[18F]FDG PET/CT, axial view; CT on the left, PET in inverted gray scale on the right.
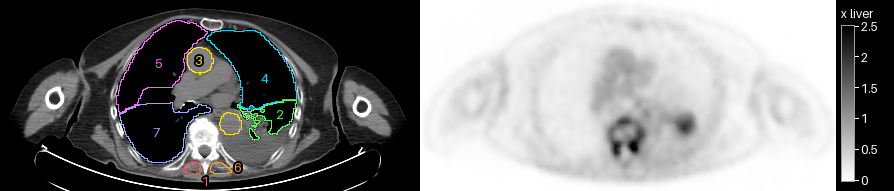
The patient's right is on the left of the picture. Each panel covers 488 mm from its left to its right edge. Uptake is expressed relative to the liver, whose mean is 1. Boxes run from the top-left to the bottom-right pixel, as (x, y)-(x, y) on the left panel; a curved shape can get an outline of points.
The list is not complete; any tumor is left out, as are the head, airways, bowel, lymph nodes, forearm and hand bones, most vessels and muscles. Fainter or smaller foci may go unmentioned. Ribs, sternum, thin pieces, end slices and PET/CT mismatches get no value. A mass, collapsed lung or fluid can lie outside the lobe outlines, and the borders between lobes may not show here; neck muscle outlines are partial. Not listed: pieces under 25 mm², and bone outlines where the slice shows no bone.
The slice passes through the chest.
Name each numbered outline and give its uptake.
1: right deep back muscles
2: left lower lobe
3: aorta, mean uptake 0.8 times the liver's
4: left upper lobe, mean uptake 0.2 times the liver's
5: right upper lobe, mean uptake 0.2 times the liver's
6: left deep back muscles
7: right lower lobe, mean uptake 0.2 times the liver's
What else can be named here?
Right middle lobe: (138, 88)-(173, 103)
Pulmonary artery: (178, 62)-(231, 100); mean uptake 0.8 times the liver's
Left humerus: (352, 96)-(370, 116); mean uptake 0.2 times the liver's
Right humerus: (46, 86)-(64, 108); mean uptake 0.2 times the liver's
Sternum: (200, 18)-(222, 30)
Vertebrae (parts of two levels): (190, 119)-(216, 143) and (191, 142)-(201, 158) and (207, 144)-(217, 158) and (202, 162)-(209, 172)
Right ribs: (123, 52)-(133, 70) and (111, 86)-(116, 99) and (111, 107)-(116, 119) and (117, 124)-(123, 137) and (165, 145)-(190, 169) and (130, 148)-(141, 163)
Left ribs: (287, 60)-(297, 75) and (297, 88)-(302, 103) and (294, 108)-(300, 120) and (289, 126)-(295, 137) and (217, 144)-(242, 167) and (266, 150)-(281, 165)
There is a focus of increased uptake in the chest, near the midline, next to the spine and a left rib (peak over 2.5 x liver, where the scale ends), at (206, 131)-(223, 153). Focal uptake in the chest, near the midline, next to the spine and a right rib, at (190, 138)-(204, 153): peak uptake 2.4 times the liver's mean. There is a focus of increased uptake in the chest, left of the midline, next to the left lower lobe (peak uptake 2.0 times the liver's mean), at (256, 118)-(272, 133). Focal uptake in the chest, near the midline, next to the spine and the right lower lobe, at (197, 117)-(211, 122): peak uptake 1.8 times the liver's mean. At the edge of a vertebra, degenerative change or muscle can take up FDG; infection, inflammation or a tumor can look the same.